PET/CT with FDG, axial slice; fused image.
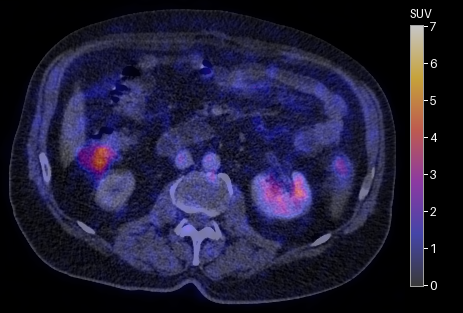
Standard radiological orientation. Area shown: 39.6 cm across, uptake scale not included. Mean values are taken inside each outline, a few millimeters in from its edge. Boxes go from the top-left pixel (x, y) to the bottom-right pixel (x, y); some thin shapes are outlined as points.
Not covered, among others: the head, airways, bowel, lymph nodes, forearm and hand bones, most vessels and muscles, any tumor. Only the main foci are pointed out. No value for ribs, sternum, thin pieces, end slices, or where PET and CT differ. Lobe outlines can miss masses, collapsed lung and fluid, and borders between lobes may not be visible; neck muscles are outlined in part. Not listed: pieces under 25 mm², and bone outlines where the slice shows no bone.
Abdominal level.
[{"structure": "left kidney", "location": "(251, 172) to (311, 218)", "uptake": "SUVmean 2.3"}, {"structure": "right kidney", "location": "(95, 170) to (134, 209)"}, {"structure": "liver", "location": "(60, 87) to (85, 165)"}, {"structure": "spleen", "location": "(331, 181) to (348, 215)"}, {"structure": "aorta", "location": "(202, 152) to (219, 169)", "uptake": "SUVmean 1.5"}, {"structure": "inferior vena cava", "location": "(175, 150) to (193, 168)", "uptake": "SUVmean 1.5"}, {"structure": "left deep back muscles", "location": "(203, 236) to (267, 277)", "uptake": "SUVmean 0.6"}, {"structure": "right deep back muscles", "location": "(117, 230) to (190, 271)", "uptake": "SUVmean 0.6"}, {"structure": "left psoas", "location": "(228, 190) to (245, 225)", "uptake": "SUVmean 0.7"}, {"structure": "right psoas", "location": "(152, 187) to (171, 218)", "uptake": "SUVmean 0.8"}, {"structure": "vertebrae (parts of two levels)", "location": "(185, 207) to (196, 212) and (174, 218) to (186, 234) and (212, 221) to (222, 237) and outline (185, 226) (191, 226) (197, 232) (210, 227) (214, 232) (213, 239) (205, 237) (199, 244) (197, 263) (194, 263) (194, 243) (191, 236) (182, 235) (182, 229)"}, {"structure": "right ribs", "location": "(40, 153) to (50, 180) and (77, 221) to (93, 232)"}, {"structure": "left ribs", "location": "(360, 167) to (373, 197) and (312, 233) to (330, 245)"}]
Further areas of uptake in the abdomen or pelvis: (95, 149) to (104, 166); peak SUV 4.7 in this picture.